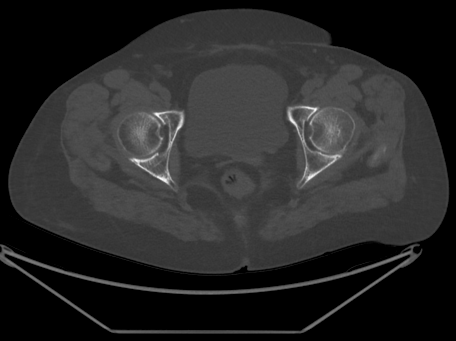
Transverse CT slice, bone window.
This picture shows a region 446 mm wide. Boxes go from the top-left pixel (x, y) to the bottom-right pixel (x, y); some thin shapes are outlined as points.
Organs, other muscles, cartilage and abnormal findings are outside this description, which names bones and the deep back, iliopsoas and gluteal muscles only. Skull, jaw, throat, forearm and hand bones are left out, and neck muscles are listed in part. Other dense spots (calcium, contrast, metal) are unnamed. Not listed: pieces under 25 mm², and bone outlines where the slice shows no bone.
The slice passes through the pelvis.
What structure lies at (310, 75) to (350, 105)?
Left iliopsoas muscle.
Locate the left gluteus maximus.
Outline (393, 163) (398, 163) (403, 171) (402, 190) (396, 198) (327, 217) (286, 237) (270, 239) (265, 235) (265, 223) (274, 211) (308, 194) (371, 177).
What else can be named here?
Right gluteus maximus: outline (78, 168) (118, 188) (163, 199) (201, 216) (215, 227) (216, 236) (211, 240) (189, 240) (148, 223) (106, 212) (91, 203) (77, 186) (74, 172)
Right gluteus minimus: (94, 113) to (118, 161)
Left pelvic bone around the acetabulum: outline (304, 105) (318, 108) (311, 122) (305, 123) (305, 133) (318, 147) (342, 154) (298, 187) (305, 169) (305, 157) (287, 109)
Left femur: (309, 106) to (355, 153)
Right iliopsoas muscle: (120, 81) to (160, 107)
Right pelvic bone around the acetabulum: (131, 110) to (183, 188)
Right femur: (118, 111) to (162, 156)
Right gluteus medius: (63, 109) to (99, 167)